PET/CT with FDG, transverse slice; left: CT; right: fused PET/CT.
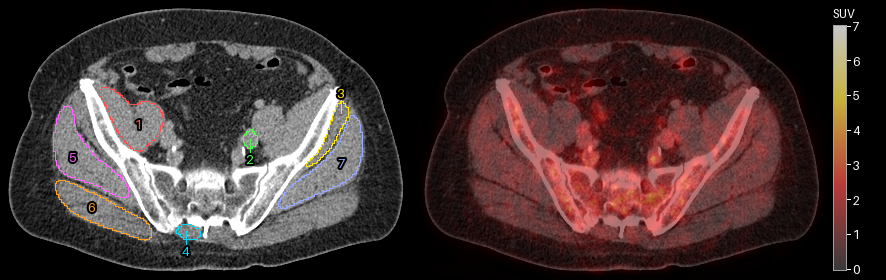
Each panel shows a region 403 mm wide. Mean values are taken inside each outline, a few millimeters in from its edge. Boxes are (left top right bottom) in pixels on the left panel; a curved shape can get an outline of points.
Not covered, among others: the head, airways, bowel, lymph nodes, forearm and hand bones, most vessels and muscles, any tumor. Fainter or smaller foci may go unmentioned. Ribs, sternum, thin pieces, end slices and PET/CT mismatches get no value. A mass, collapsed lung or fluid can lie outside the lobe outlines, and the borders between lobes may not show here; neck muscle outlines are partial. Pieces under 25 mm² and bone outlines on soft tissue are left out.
The slice passes through the pelvis.
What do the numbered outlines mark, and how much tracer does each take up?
1: right iliopsoas, SUVmean 0.9
2: left iliac vein
3: left gluteus minimus, SUVmean 1.4
4: right deep back muscles, SUVmean 1.4
5: right gluteus medius, SUVmean 1.1
6: right gluteus maximus, SUVmean 0.9
7: left gluteus medius, SUVmean 1.1
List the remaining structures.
Left iliac artery: (255 100 262 106)
Right iliac artery: (166 120 172 130)
Right iliac vein: (161 131 175 146)
Left deep back muscles: (212 228 232 243); SUVmean 1.2
Left gluteus maximus: (249 191 357 245); SUVmean 0.8
Right gluteus minimus: outline 76,95 83,98 89,122 109,160 93,148 79,128 73,113 73,98; SUVmean 0.9
Left iliopsoas: (252 89 328 157); SUVmean 1.1
Left ilium: outline 335,87 342,89 342,97 334,106 316,153 292,175 263,219 246,233 236,233 260,190 264,167 297,148; SUVmean 2.1
Right ilium: outline 86,78 92,81 92,88 102,101 118,139 145,160 149,183 169,226 168,231 158,230 150,222 121,167 96,136 86,95 79,83; SUVmean 2.1
Sacrum: (146 164 263 237); SUVmean 2.3